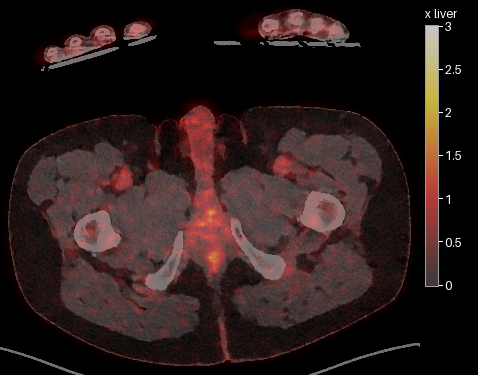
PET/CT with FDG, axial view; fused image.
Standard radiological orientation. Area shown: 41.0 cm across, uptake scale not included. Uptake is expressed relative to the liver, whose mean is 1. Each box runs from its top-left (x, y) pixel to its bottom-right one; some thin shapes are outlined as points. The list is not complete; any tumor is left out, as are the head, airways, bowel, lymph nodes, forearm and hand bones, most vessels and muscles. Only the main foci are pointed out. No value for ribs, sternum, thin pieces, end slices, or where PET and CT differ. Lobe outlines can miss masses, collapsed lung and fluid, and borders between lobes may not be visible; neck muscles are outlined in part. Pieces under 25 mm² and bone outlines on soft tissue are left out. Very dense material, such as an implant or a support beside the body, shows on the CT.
Pelvic level.
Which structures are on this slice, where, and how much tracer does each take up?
The left gluteus maximus is at (238, 240) to (367, 324), about 0.2 x liver. Right gluteus maximus, (64, 260) to (196, 338), about 0.2 x liver. Left iliopsoas muscle at (298, 183) to (304, 190). Left ischiopubic ramus and ischium, outline (232, 221) (241, 225) (244, 237) (259, 252) (278, 256) (283, 261) (280, 277) (267, 278) (250, 263) (233, 235), about 0.2 x liver. Right ischiopubic ramus and ischium, outline (179, 235) (181, 246) (174, 275) (165, 289) (152, 289) (147, 284) (147, 278) (169, 260), about 0.1 x liver. Left femur (299, 190) to (344, 232): about 0.4 x liver. Right femur, (75, 210) to (118, 251), about 0.4 x liver.